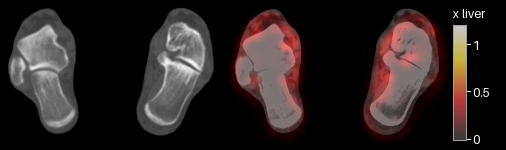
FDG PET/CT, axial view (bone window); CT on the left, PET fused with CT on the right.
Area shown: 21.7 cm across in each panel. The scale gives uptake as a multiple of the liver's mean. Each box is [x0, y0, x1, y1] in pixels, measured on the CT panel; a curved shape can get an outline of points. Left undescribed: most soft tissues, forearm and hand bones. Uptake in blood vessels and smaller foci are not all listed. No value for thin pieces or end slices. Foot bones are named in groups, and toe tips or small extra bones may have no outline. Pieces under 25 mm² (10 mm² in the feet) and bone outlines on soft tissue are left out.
Ankle or foot level.
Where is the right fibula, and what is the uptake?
At [10, 56, 27, 84]; mean uptake 0.1 times the liver's.
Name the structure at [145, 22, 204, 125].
Left tarsal bones, mean uptake 0.1 times the liver's.
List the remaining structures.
Right tarsal bones: [18, 25, 74, 127]; mean uptake 0.1 times the liver's